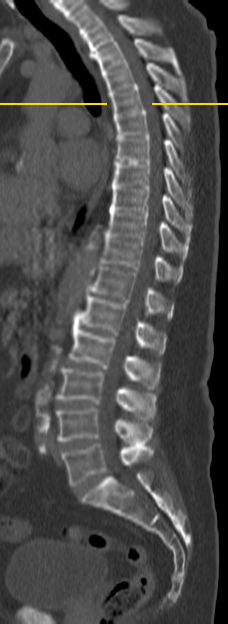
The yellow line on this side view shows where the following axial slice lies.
The line runs through the body of T5.
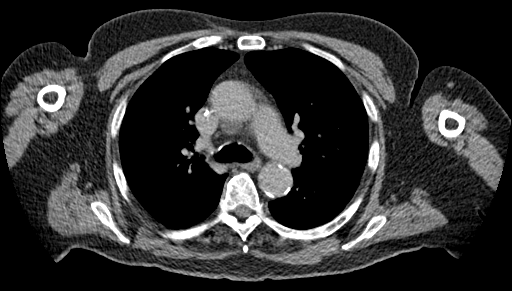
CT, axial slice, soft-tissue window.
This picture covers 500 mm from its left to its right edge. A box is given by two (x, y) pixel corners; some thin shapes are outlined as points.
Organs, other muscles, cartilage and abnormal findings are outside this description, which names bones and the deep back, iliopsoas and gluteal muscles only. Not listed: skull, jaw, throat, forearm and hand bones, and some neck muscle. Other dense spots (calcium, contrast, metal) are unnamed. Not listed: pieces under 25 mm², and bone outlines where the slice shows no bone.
Labeled structures:
T5 vertebra: (224, 174)-(259, 208) and (223, 217)-(260, 239)
Part of T6: (246, 216)-(256, 221) and (226, 214)-(236, 219)
Left 3rd rib: (310, 48)-(344, 68)
Left 4th rib: (365, 96)-(376, 121)
Left 5th rib: (369, 143)-(377, 170)
Left 6th rib: outline (358, 200) (347, 221) (328, 235) (316, 238) (286, 236) (265, 221) (266, 218) (288, 229) (308, 231) (333, 222)
Right 3rd rib: (161, 42)-(197, 62)
Right 4th rib: (112, 102)-(125, 136)
Right 5th rib: (114, 166)-(128, 201)
Right 6th rib: (169, 226)-(205, 238)
Sternum: (237, 36)-(264, 49)
Left humerus: (438, 110)-(464, 137)
Right humerus: (38, 85)-(65, 111)
Left scapula: outline (379, 215) (383, 216) (385, 221) (371, 236) (362, 238) (347, 248) (343, 247) (359, 237) (370, 221)
Right scapula: outline (96, 201) (100, 201) (106, 206) (114, 226) (128, 240) (127, 242) (120, 239) (99, 218) (92, 208) (92, 203)
Left deep back muscles: (251, 229)-(283, 252)
Right deep back muscles: (203, 228)-(239, 250)